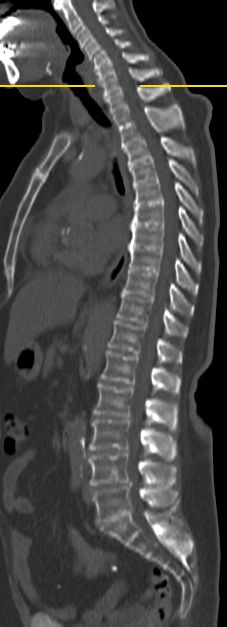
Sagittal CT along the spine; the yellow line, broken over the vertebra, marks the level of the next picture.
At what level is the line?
The line crosses the C7 vertebral body.
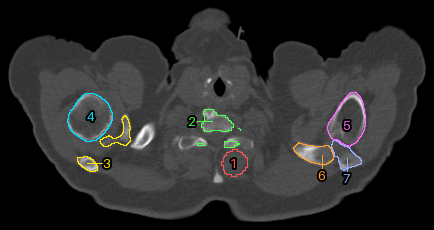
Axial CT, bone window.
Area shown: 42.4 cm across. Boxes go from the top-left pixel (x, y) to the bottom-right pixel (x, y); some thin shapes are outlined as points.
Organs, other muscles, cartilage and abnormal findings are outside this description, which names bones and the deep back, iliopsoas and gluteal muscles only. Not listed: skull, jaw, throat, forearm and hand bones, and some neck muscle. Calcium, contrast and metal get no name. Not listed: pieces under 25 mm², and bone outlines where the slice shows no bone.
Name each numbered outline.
1: left paraspinal muscles (part)
2: C7
3: right scapula
4: right humerus
5: left humerus
6: left clavicle
7: left scapula
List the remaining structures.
Part of T1: (178, 135) to (207, 148) and (226, 137) to (253, 148) and (214, 174) to (222, 182)
Right clavicle: (127, 122) to (154, 149)
Right paraspinal muscles (part): (180, 149) to (210, 174)